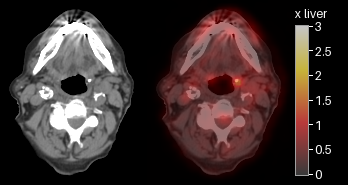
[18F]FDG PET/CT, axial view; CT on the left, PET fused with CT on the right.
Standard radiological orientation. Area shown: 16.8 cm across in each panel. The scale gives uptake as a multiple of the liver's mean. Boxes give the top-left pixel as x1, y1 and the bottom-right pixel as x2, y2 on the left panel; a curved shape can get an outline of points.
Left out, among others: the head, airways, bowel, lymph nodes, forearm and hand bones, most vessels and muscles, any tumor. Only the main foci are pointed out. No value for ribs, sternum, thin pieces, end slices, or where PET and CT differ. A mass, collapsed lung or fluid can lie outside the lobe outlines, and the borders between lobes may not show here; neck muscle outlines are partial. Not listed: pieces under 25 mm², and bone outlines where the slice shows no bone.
Level of the middle cervical spine.
Outlined structures:
- Cervical vertebrae (parts of two levels): x1=66 y1=99 x2=85 y2=115 and x1=52 y1=103 x2=61 y2=107 and outline 56,109 62,110 64,116 65,111 68,112 70,115 65,120 74,130 80,128 87,119 95,117 97,123 86,126 79,135 81,146 77,141 68,146 71,140 69,133 64,128 51,124 50,119; mean uptake 0.3 times the liver's
Focal uptake at the level of the middle of the neck, left of the midline, in front of the spine, at x1=89 y1=80 x2=93 y2=84: peak uptake 1.5 times the liver's mean.